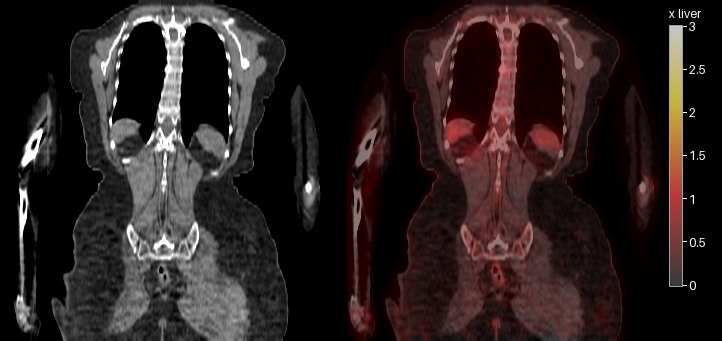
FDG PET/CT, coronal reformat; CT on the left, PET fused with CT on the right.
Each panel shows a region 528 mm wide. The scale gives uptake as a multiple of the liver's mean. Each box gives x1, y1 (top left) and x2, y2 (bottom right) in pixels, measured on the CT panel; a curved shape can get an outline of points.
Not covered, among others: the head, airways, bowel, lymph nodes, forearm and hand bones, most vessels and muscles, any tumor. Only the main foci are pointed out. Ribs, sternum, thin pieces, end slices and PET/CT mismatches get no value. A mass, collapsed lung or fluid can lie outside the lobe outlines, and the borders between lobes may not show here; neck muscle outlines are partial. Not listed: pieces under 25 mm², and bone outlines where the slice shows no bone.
The plane lies in the back part of the trunk.
On this slice:
- Liver: x1=111 y1=119 x2=140 y2=143; mean uptake on this slice 0.8 times the whole liver's mean
- Lower lobe of the left lung: x1=181 y1=25 x2=228 y2=143; about 0.2 x liver
- Lower lobe of the right lung: x1=113 y1=38 x2=165 y2=140; about 0.2 x liver
- Upper lobe of the right lung: x1=121 y1=22 x2=162 y2=62; about 0.2 x liver
- Spleen: x1=197 y1=125 x2=226 y2=159; about 0.7 x liver
- Left paraspinal muscles: x1=167 y1=150 x2=197 y2=240 and x1=176 y1=13 x2=187 y2=21; about 0.3 x liver
- Right paraspinal muscles: x1=128 y1=153 x2=161 y2=243 and x1=158 y1=9 x2=170 y2=21; about 0.3 x liver
- Left gluteus maximus: x1=179 y1=232 x2=248 y2=340; about 0.2 x liver
- Right gluteus maximus: x1=108 y1=241 x2=146 y2=334; about 0.3 x liver
- Left iliac bone: x1=188 y1=222 x2=198 y2=249; about 0.4 x liver
- Right iliac bone: x1=127 y1=225 x2=137 y2=246
- Sacrum: x1=137 y1=235 x2=190 y2=259; about 0.4 x liver
- Left humerus: x1=307 y1=188 x2=310 y2=190
- Right humerus: x1=26 y1=128 x2=41 y2=155; about 0.2 x liver
- Left scapula: outline 216,19 231,19 229,30 233,31 234,34 238,34 237,40 240,44 240,52 242,58 247,59 247,68 242,68 241,56 238,44 235,43 235,38 230,37 225,25 221,24 220,21 216,21
- Right scapula: outline 122,25 126,25 126,27 124,27 121,31 121,37 119,38 118,43 116,43 111,50 109,62 103,74 102,63 107,62 111,47 118,37
- Vertebrae (parts of 13 levels): x1=172 y1=6 x2=173 y2=12 and x1=172 y1=16 x2=174 y2=21 and x1=157 y1=16 x2=189 y2=27 and x1=166 y1=28 x2=182 y2=46 and x1=166 y1=47 x2=182 y2=58 and x1=167 y1=59 x2=182 y2=71 and x1=164 y1=72 x2=181 y2=80 and x1=162 y1=81 x2=179 y2=96 and x1=159 y1=94 x2=179 y2=108 and x1=158 y1=109 x2=179 y2=124 and x1=156 y1=128 x2=176 y2=149 and x1=155 y1=144 x2=157 y2=149 and x1=172 y1=144 x2=174 y2=152 and x1=164 y1=153 x2=165 y2=165 and x1=161 y1=172 x2=165 y2=184; about 0.6 x liver
- Right ribs: x1=134 y1=16 x2=151 y2=24 and x1=162 y1=31 x2=165 y2=37 and x1=123 y1=34 x2=127 y2=40 and x1=118 y1=47 x2=121 y2=55 and x1=116 y1=63 x2=119 y2=71 and x1=115 y1=81 x2=117 y2=90 and x1=113 y1=97 x2=115 y2=105 and x1=109 y1=116 x2=111 y2=127 and x1=148 y1=135 x2=154 y2=143 and x1=111 y1=141 x2=113 y2=149 and x1=122 y1=160 x2=128 y2=165
- Left ribs: x1=180 y1=31 x2=185 y2=40 and x1=219 y1=34 x2=223 y2=40 and x1=226 y1=53 x2=229 y2=62 and x1=228 y1=69 x2=231 y2=77 and x1=228 y1=88 x2=230 y2=96 and x1=228 y1=106 x2=230 y2=115 and x1=230 y1=125 x2=231 y2=134 and x1=177 y1=131 x2=181 y2=143 and x1=225 y1=150 x2=228 y2=155 and x1=213 y1=172 x2=218 y2=174